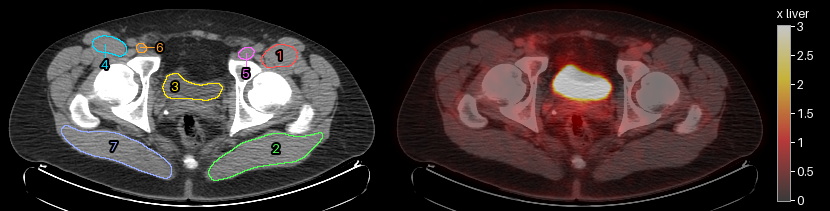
18F-FDG PET/CT, transverse slice; CT on the left, PET fused with CT on the right.
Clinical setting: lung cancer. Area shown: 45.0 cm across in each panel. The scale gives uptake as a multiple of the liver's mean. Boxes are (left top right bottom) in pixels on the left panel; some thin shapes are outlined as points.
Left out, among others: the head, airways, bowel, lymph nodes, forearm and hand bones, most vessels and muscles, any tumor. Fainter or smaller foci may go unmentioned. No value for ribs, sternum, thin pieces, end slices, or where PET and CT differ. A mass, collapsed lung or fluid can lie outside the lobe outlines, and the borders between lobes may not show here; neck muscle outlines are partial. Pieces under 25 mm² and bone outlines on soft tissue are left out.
Pelvis.
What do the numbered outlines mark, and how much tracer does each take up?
1: left iliopsoas, mean uptake 0.2 times the liver's
2: left gluteus maximus, mean uptake 0.2 times the liver's
3: urinary bladder, peak above 3 times the liver's mean, the top of the scale
4: right iliopsoas, mean uptake 0.3 times the liver's
5: left external iliac or femoral vein
6: right external iliac or femoral vein
7: right gluteus maximus, mean uptake 0.3 times the liver's
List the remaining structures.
Left external iliac or femoral artery: (254 43 263 51)
Right external iliac or femoral artery: (127 39 135 46)
Right gluteus medius: (53 92 68 115)
Left hip bone around the acetabulum: (230 61 271 134); mean uptake 0.4 times the liver's
Right hip bone around the acetabulum: (112 57 158 131); mean uptake 0.5 times the liver's
Coccyx or lowest sacrum: (184 158 196 167)
Left femur: (248 71 291 113) and (290 106 311 132); mean uptake 0.1 times the liver's
Right femur: (91 64 137 105) and (70 95 96 126); mean uptake 0.2 times the liver's